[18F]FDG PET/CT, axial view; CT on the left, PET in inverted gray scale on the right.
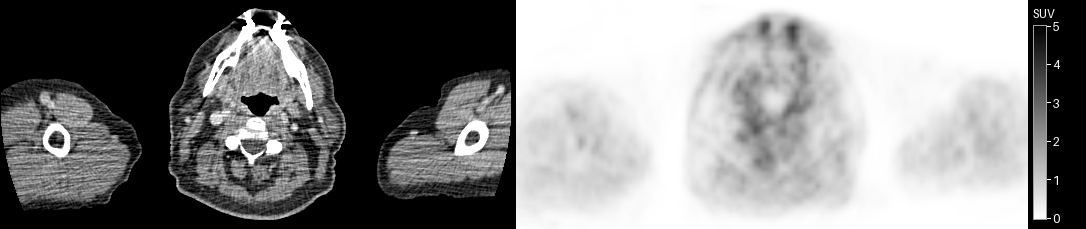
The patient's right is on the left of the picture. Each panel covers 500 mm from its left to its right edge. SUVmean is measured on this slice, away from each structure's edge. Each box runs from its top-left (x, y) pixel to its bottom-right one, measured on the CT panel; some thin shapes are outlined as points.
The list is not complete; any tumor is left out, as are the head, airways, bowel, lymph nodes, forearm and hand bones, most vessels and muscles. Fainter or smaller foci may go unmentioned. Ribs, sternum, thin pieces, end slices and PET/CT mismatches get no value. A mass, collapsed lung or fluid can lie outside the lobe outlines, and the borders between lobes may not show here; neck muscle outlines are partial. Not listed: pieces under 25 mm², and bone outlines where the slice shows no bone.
Level of the upper cervical spine.
| Structure | Location | Uptake |
|---|---|---|
| left humerus | (454, 120) to (488, 156) | SUVmean 1.2 |
| right humerus | (43, 124) to (69, 156) | SUVmean 0.9 |
| cervical vertebrae (parts of two levels) | (248, 119) to (263, 130) and (226, 129) to (250, 148) and (268, 140) to (280, 151) and (266, 146) to (276, 155) and (241, 148) to (262, 164) | - |